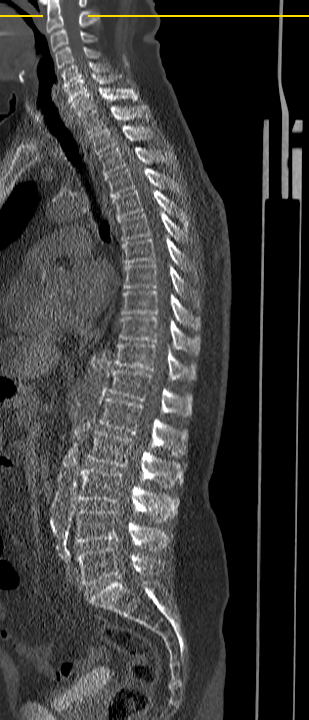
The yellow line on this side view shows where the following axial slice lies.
The slice is at C2.
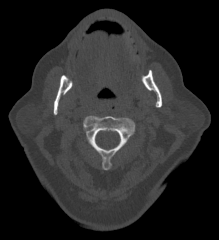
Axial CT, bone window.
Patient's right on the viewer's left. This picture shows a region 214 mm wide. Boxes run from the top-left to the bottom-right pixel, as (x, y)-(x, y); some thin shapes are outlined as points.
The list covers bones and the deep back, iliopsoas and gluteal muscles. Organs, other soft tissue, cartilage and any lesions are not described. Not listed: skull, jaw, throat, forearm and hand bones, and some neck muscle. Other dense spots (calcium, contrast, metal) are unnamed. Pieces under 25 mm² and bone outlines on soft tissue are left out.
| Structure | Location |
|---|---|
| C2 vertebra | (84, 116)-(134, 169) |